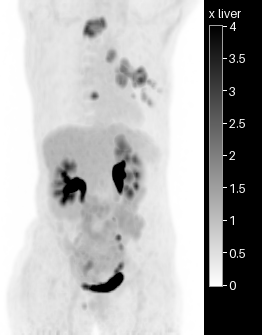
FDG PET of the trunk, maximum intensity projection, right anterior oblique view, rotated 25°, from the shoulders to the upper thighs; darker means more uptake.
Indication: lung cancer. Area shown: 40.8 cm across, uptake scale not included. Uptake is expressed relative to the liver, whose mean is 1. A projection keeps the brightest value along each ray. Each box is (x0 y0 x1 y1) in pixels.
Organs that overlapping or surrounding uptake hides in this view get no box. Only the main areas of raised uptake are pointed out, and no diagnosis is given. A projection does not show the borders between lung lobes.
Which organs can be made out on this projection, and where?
[{"structure": "liver", "location": "(39 122 152 228)", "uptake": "projected value about 1.0 x the liver's mean"}, {"structure": "left kidney", "location": "(109 142 145 205)", "uptake": "peak over 4 x liver, where the scale ends"}, {"structure": "right kidney", "location": "(45 157 80 213)", "uptake": "peak over 4 x liver, where the scale ends"}, {"structure": "urinary bladder", "location": "(80 262 125 293)", "uptake": "peak over 4 x liver, where the scale ends"}]
Focal uptake in the chest, near the midline, at (81 17 107 38): peak uptake 3.1 times the liver's mean. An area of increased uptake lies in the left lung field, in or next to the left upper lobe, covering (117 59 151 88); peak uptake 2.8 times the liver's mean. Focal uptake over the spine, at (90 92 98 98): peak uptake 2.8 times the liver's mean. There is a focus of increased uptake over the spleen (peak uptake 2.4 times the liver's mean), at (119 147 123 149). Focal uptake in the chest, left of the midline, at (105 49 117 63): peak uptake 2.0 times the liver's mean.
Further areas of uptake project over the abdomen or pelvis at (115 234 121 240); peak uptake 2.9 times the liver's mean.